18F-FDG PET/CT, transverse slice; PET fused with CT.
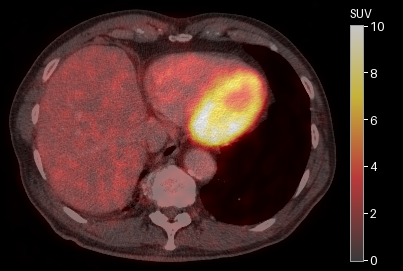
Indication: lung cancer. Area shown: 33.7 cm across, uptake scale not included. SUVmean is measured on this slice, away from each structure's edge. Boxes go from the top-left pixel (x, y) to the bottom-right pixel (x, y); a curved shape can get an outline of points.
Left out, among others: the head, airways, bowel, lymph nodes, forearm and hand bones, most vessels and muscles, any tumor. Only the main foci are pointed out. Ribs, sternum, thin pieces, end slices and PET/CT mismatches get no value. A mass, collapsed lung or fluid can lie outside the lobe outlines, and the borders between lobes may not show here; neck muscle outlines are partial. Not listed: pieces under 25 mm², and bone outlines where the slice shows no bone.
Level of the lung bases and upper abdomen.
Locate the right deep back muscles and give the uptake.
At (102, 223) to (164, 245); SUVmean 0.6.
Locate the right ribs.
At (42, 60) to (57, 81) and (32, 105) to (38, 124) and (35, 151) to (44, 179) and (64, 208) to (86, 222).
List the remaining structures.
Inferior vena cava: (144, 119) to (166, 150); SUVmean 1.4
Right atrium: (152, 99) to (175, 125)
Left deep back muscles: (176, 226) to (237, 247); SUVmean 0.8
Vertebrae (parts of two levels): (153, 166) to (194, 207) and (150, 211) to (166, 219) and (176, 213) to (188, 219) and outline (150, 217) (169, 223) (189, 219) (189, 222) (179, 227) (172, 236) (174, 248) (167, 248) (165, 246) (169, 242) (169, 234) (161, 225) (155, 224)
Left lower lobe: (201, 106) to (311, 224) and (270, 79) to (274, 87); SUVmean 0.5
Aorta: (184, 149) to (215, 179); SUVmean 1.6
Myocardium: outline (244, 63) (258, 69) (268, 82) (268, 99) (263, 111) (249, 130) (232, 141) (220, 144) (201, 141) (185, 122) (185, 112) (205, 86); SUVmean 6.9
Left ribs: (301, 77) to (314, 98) and (312, 125) to (317, 147) and (295, 169) to (308, 196) and (250, 219) to (274, 230)
Left upper lobe: (247, 45) to (309, 111); SUVmean 0.4
Left ventricle: (202, 72) to (260, 127); SUVmean 5.7
Right ventricle: (147, 51) to (243, 118); SUVmean 2.6
Liver: (36, 46) to (144, 212); SUVmean 2.1